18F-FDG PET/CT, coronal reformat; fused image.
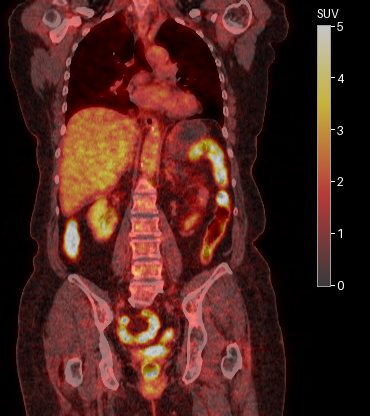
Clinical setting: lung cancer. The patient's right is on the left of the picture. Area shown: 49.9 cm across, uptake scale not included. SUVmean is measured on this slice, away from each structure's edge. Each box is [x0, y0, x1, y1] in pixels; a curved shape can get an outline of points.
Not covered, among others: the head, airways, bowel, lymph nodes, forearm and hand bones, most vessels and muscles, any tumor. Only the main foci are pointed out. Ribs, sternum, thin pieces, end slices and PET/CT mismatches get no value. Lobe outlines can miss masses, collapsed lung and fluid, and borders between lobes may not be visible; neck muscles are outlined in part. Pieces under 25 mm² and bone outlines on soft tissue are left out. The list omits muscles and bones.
The plane lies in the middle of the trunk.
On this slice:
Left adrenal gland: [164, 169, 173, 183]
Right adrenal gland: [122, 156, 131, 173]
Right kidney: [85, 199, 117, 243]; SUVmean about 3.1
Liver: [59, 109, 137, 216]; SUVmean about 2.7
Left lower lobe: [190, 105, 222, 125]
Right lower lobe: [65, 77, 137, 123]; SUVmean about 0.7
Left upper lobe: [155, 21, 221, 108]; SUVmean about 0.5
Right upper lobe: [69, 15, 133, 80]; SUVmean about 0.5
Pancreas: [168, 159, 187, 177]; SUVmean about 1.3
Stomach: [166, 120, 206, 158]; SUVmean about 1.0; in or next to it: peak over SUV 5, where the scale ends
Myocardium: [169, 92, 196, 117]; SUVmean about 1.6
Left atrium: [135, 86, 173, 110]; SUVmean about 1.9
Left ventricle: [171, 99, 184, 110]
Aorta: [141, 126, 160, 175] and [147, 47, 168, 63]; SUVmean about 2.3
Inferior vena cava: [132, 122, 135, 128]
Portal and splenic vein: [165, 163, 168, 166]
Pulmonary artery: [157, 66, 170, 76] and [135, 77, 142, 81]; SUVmean about 1.6
Increased uptake in or close to the right kidney lies at [101, 221, 109, 233]; peak SUV 4.6 in this picture.
Further areas of uptake in the abdomen or pelvis: [65, 221, 78, 256], [208, 144, 224, 181], [137, 317, 157, 342], [144, 345, 164, 355], [218, 191, 227, 203] and [143, 365, 156, 378]; brightest of these: peak over SUV 5, where the scale ends.